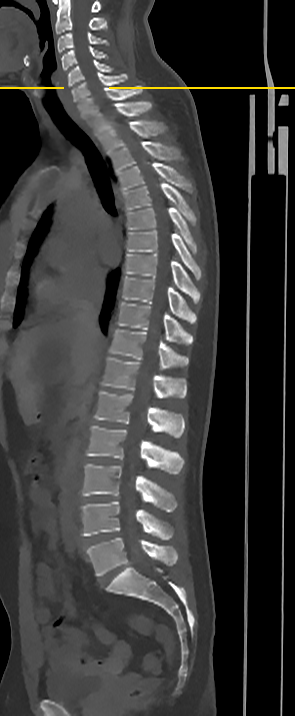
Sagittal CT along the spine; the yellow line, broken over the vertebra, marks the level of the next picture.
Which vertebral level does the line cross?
The slice is at C6.
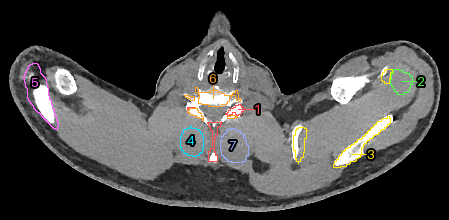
Axial CT, soft-tissue window.
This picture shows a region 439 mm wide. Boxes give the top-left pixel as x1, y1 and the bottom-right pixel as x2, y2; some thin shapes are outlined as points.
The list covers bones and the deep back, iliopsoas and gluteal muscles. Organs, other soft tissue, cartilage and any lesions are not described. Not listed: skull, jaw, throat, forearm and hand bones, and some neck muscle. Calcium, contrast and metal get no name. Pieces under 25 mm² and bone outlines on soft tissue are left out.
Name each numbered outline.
1: C7 vertebra
2: left humerus
3: left scapula
4: right deep back muscles (part)
5: right scapula
6: C6 vertebra
7: left deep back muscles (part)
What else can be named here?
Left clavicle: x1=328 y1=76 x2=361 y2=103
Right clavicle: x1=55 y1=65 x2=80 y2=94